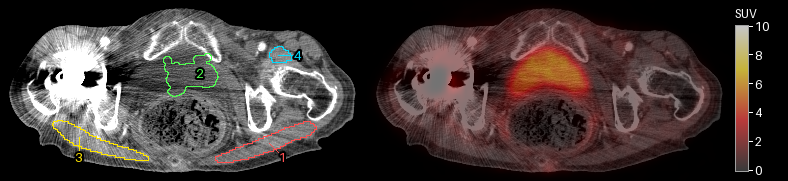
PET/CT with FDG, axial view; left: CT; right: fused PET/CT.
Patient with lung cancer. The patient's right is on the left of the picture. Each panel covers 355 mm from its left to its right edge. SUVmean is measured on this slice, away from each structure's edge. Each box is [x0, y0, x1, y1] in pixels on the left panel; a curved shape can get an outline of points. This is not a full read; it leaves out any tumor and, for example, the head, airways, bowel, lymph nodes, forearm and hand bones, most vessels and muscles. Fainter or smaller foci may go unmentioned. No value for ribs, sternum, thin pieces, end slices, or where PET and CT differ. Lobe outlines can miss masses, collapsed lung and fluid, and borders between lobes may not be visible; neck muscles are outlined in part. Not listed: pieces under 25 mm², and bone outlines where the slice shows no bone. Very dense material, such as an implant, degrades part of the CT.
The slice passes through the pelvis.
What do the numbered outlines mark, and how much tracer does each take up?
1: left gluteus maximus, SUVmean 0.7
2: urinary bladder, peak SUV 6.0 in this picture
3: right gluteus maximus, SUVmean 0.6
4: left iliopsoas, SUVmean 0.5
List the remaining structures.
Left femoral artery: [258, 41, 265, 51]
Right femoral artery: [101, 38, 108, 45]
Left femoral vein: [246, 41, 256, 51]
Left acetabulum and ischium: [246, 84, 274, 132]; SUVmean 0.6
Left pubic bone: [184, 23, 220, 62]; SUVmean 1.0
Right hip bone: [83, 78, 120, 129]; SUVmean 0.7
Right pubic bone: [143, 21, 182, 60]; SUVmean 1.1
Left femur: [269, 65, 336, 120] and [259, 84, 269, 92]; SUVmean 0.4
Right femur: [30, 55, 107, 115]; SUVmean 0.3
On PET there is increased uptake at [146, 50, 217, 91], in or next to the urinary bladder (peak SUV 6.0 in this picture).